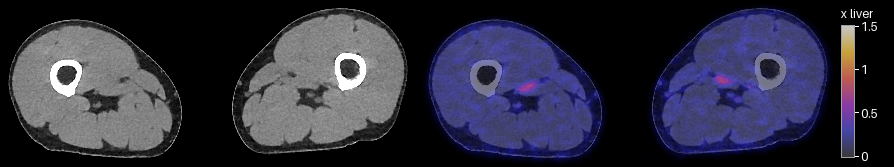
FDG PET/CT, axial view; CT on the left, PET fused with CT on the right.
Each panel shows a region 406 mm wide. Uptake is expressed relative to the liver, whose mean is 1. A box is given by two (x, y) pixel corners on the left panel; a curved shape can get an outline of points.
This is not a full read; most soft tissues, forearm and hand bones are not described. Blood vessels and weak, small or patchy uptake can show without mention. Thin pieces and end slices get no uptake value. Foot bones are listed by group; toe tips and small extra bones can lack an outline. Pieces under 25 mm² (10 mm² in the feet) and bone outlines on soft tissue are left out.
The slice passes through the thighs.
[{"structure": "left femur", "location": "(334, 52)-(367, 89)", "uptake": "about 0.1 x liver"}, {"structure": "right femur", "location": "(49, 58)-(82, 95)", "uptake": "about 0.1 x liver"}]